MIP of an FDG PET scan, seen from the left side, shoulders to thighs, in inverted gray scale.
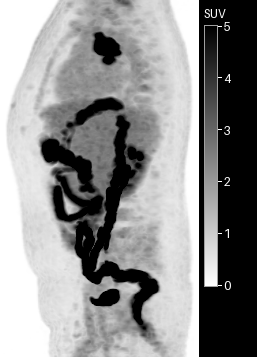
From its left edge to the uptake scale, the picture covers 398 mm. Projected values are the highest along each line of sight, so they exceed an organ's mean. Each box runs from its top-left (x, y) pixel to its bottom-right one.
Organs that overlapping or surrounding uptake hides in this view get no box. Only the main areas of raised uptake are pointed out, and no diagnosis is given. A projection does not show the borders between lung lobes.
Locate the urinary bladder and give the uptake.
At (86, 287) to (120, 309); peak above SUV 5, the top of the scale.
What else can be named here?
Kidney region: (97, 136) to (151, 206); peak above SUV 5, the top of the scale
An area of increased uptake lies at the level of the chest, covering (92, 31) to (122, 64); peak above SUV 5, the top of the scale. Increased uptake at the level of the lower chest or upper abdomen covers (65, 97) to (124, 129) (peak above SUV 5, the top of the scale). Focal uptake at the level of the lower neck, at (119, 0) to (129, 6): peak SUV 3.5 in this picture.
Further areas of uptake project over the abdomen or pelvis at (74, 180) to (119, 284), (40, 138) to (97, 193), (109, 261) to (159, 330), (52, 170) to (93, 221) and (112, 114) to (129, 173); highest among them: peak above SUV 5, the top of the scale.